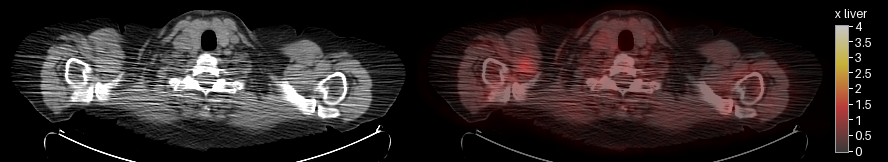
18F-FDG PET/CT, axial slice; CT on the left, PET fused with CT on the right.
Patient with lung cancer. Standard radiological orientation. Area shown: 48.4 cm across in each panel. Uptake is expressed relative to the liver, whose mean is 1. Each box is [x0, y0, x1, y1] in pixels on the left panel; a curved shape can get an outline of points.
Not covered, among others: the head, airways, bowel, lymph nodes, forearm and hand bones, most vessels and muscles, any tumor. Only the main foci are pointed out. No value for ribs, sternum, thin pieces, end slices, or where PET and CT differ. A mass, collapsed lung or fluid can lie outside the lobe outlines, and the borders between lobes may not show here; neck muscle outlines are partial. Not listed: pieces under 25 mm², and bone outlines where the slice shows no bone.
Level of the thoracic inlet.
Left lobe of the thyroid: [212, 26, 228, 46]. Right lobe of the thyroid at [190, 25, 205, 49]. The left paraspinal muscles are at [211, 93, 231, 114]. Right paraspinal muscles: [175, 90, 198, 111]. Left clavicle: [282, 83, 315, 112]. Right clavicle at [95, 83, 111, 98]. Left humerus at [317, 72, 346, 105]. Right humerus: [65, 58, 89, 89]. Left scapula: [316, 101, 337, 117]. The right scapula is at [72, 81, 95, 101]. The vertebrae (parts of three levels) are at [203, 54, 211, 57] and [186, 58, 229, 76] and [175, 77, 198, 89] and [213, 79, 237, 92] and [192, 86, 216, 94]. Right rib at [170, 79, 179, 85]. Left rib at [233, 82, 241, 87].